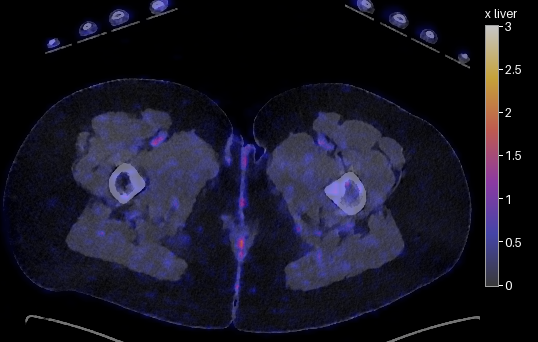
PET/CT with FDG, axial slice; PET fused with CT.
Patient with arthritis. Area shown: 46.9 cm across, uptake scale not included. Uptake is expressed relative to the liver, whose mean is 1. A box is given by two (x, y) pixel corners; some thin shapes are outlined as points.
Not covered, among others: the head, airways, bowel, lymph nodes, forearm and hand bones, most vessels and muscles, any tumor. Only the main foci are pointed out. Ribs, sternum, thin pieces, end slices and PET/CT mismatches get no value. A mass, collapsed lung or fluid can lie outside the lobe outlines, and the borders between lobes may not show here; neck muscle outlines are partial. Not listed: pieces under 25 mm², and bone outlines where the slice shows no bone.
Level of the upper thighs, below the pelvic bones.
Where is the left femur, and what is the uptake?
At (327, 171)-(366, 214); mean uptake 0.5 times the liver's.
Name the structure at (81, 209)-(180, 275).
Right gluteus maximus, mean uptake 0.2 times the liver's.
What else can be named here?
Left gluteus maximus: (291, 216)-(397, 288); mean uptake 0.2 times the liver's
Right femur: (109, 161)-(143, 202); mean uptake 0.3 times the liver's